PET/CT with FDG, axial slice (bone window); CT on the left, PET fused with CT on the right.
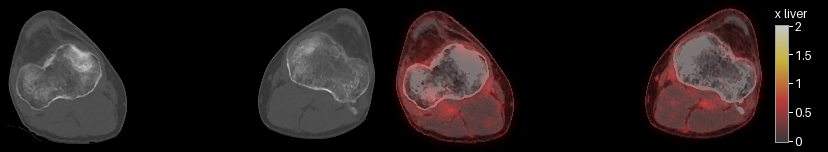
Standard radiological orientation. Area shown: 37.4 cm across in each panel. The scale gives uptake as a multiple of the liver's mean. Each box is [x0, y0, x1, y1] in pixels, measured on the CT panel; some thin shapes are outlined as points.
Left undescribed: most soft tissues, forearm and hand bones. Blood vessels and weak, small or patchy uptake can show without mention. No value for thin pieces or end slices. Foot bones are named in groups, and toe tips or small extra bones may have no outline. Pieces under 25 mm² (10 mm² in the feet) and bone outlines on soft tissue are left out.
Level of the knees.
Left fibula at [347, 102, 358, 113]. Left tibia [287, 32, 369, 102]: mean uptake 0.1 times the liver's. Right tibia [15, 42, 100, 108]: mean uptake 0.1 times the liver's.